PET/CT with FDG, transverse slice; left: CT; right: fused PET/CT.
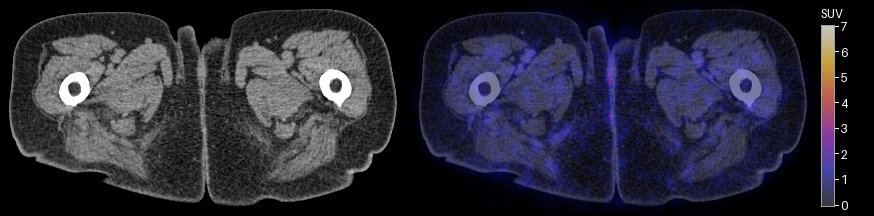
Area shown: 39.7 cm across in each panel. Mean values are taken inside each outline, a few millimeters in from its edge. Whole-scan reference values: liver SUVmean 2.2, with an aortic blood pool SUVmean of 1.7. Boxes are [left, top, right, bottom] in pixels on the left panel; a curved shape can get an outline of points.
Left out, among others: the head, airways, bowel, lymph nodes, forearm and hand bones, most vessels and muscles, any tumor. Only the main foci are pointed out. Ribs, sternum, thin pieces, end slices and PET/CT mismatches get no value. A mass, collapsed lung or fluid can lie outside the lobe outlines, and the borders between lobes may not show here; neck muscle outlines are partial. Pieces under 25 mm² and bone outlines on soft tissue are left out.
Upper thighs.
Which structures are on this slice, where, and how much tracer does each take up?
Left gluteus maximus [285, 117, 335, 171]: SUVmean about 0.5. Right gluteus maximus [67, 121, 136, 165]: SUVmean about 0.7. The left femur is at [319, 69, 351, 105], SUVmean about 0.8. The right femur is at [59, 72, 89, 105], SUVmean about 0.8.